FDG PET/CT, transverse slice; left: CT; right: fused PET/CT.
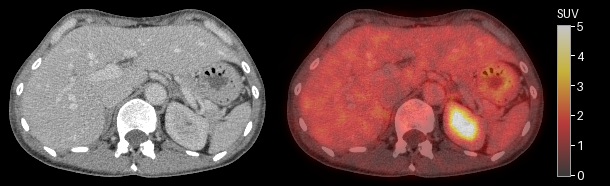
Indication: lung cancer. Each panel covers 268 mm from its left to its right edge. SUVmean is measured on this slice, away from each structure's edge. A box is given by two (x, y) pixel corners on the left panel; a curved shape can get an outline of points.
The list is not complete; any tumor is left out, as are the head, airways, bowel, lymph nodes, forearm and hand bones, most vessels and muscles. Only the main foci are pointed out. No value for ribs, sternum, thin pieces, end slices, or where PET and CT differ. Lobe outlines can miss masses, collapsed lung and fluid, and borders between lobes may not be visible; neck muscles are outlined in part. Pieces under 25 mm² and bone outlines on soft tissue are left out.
Abdomen.
Left adrenal gland: (173, 93)-(181, 96). Right adrenal gland: (105, 108)-(112, 126). The left kidney is at (165, 102)-(209, 149), SUVmean 3.5. The liver is at (22, 25)-(229, 149), SUVmean 1.7. The pancreas is at (180, 76)-(209, 101) and (205, 108)-(218, 119). Spleen, (210, 102)-(250, 152), SUVmean 1.5. The stomach is at (199, 62)-(241, 103), SUVmean 2.1. Aorta (145, 84)-(166, 104): SUVmean 1.4. Inferior vena cava (102, 85)-(132, 107): SUVmean 1.2. Portal and splenic vein at (90, 64)-(123, 79) and (180, 85)-(195, 106) and (200, 100)-(212, 109) and (125, 50)-(133, 56). The left deep back muscles are at (142, 150)-(196, 173), SUVmean 0.7. The right deep back muscles are at (77, 148)-(129, 170), SUVmean 0.6. The vertebrae (parts of two levels) are at (114, 99)-(155, 156) and (140, 139)-(155, 158) and (144, 148)-(149, 155). Right ribs at (33, 59)-(41, 68) and (17, 84)-(22, 93) and (22, 119)-(28, 129) and (45, 147)-(55, 154) and (73, 147)-(87, 150). Left ribs at (242, 62)-(249, 72) and (253, 87)-(257, 96) and (244, 123)-(251, 134) and (214, 151)-(225, 160) and (188, 151)-(198, 155).
On PET there is increased uptake at (174, 111)-(196, 137), in or next to the left kidney (peak above SUV 5, the top of the scale).